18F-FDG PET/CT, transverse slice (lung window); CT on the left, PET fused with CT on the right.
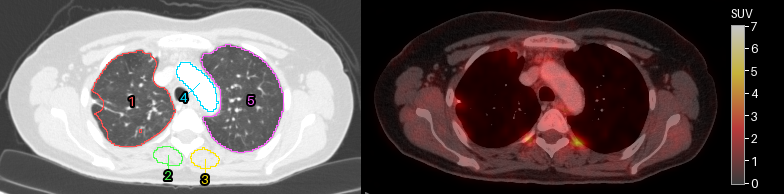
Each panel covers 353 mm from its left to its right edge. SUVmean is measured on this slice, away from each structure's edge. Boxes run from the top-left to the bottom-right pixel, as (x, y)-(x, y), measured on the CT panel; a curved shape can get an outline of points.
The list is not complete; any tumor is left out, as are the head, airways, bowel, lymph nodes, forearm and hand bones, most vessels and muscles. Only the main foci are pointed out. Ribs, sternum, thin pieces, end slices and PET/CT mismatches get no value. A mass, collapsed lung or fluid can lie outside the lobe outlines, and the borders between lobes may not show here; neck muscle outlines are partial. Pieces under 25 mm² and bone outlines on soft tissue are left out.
The slice passes through the chest.
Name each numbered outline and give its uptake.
1: right upper lobe, SUVmean about 0.6
2: right deep back muscles, SUVmean about 1.0
3: left deep back muscles, SUVmean about 0.9
4: aorta, SUVmean about 1.7
5: left upper lobe, SUVmean about 0.5
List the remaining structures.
Left scapula: (266, 114)-(314, 172)
Right scapula: outline (53, 108) (64, 112) (69, 132) (83, 148) (109, 159) (113, 166) (95, 164) (93, 157) (69, 136) (64, 122) (52, 114)
Sternum: (160, 34)-(208, 48)
Vertebra: (173, 110)-(202, 132) and (171, 139)-(202, 155)
Right ribs: (100, 47)-(122, 68) and (82, 90)-(87, 105) and (88, 122)-(102, 146)
Left ribs: (243, 44)-(264, 57) and (284, 90)-(289, 109) and (256, 136)-(278, 158)